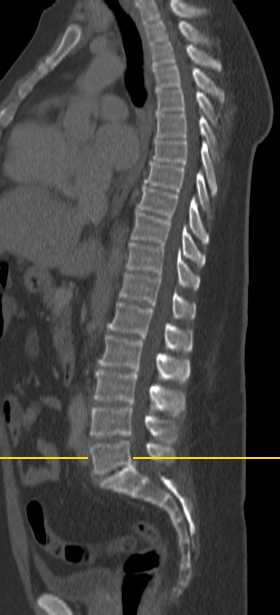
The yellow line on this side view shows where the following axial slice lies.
The line runs through the body of L5.
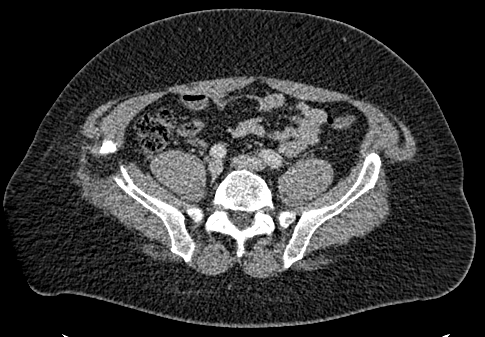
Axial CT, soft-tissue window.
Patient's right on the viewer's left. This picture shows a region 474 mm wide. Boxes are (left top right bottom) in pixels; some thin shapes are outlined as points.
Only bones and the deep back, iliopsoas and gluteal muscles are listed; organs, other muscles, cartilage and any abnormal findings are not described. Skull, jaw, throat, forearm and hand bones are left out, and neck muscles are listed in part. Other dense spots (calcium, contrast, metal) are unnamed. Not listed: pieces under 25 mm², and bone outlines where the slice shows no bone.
On this slice:
- L5 vertebra: (215 171 271 211) and outline 221,218 226,218 229,225 239,232 249,231 258,220 271,231 245,236 241,241 243,253 238,256 238,240 235,237 210,230
- Left ilium: outline 371,151 380,157 374,187 340,213 322,222 312,232 300,259 285,268 285,248 302,214 340,202 358,181
- Right ilium: outline 118,165 122,165 132,184 144,194 180,212 186,233 194,245 191,259 184,260 173,253 172,240 163,220 116,184 112,174 and (100 139 115 153)
- Sacrum: (279 212 294 227) and (187 208 201 221)
- Left deep back muscles: (246 238 279 276)
- Right deep back muscles: (197 233 234 271)
- Right gluteus maximus: (141 246 168 259)
- Left gluteus medius: (311 178 387 249)
- Right gluteus medius: outline 103,178 110,180 147,212 153,213 165,227 168,239 158,242 95,205 87,197 86,189 92,181
- Left iliopsoas: (278 155 362 208)
- Right iliopsoas: (123 150 203 203)